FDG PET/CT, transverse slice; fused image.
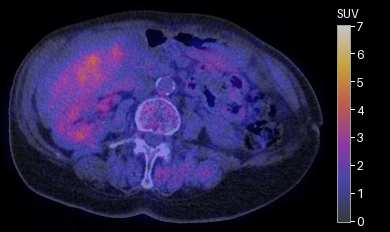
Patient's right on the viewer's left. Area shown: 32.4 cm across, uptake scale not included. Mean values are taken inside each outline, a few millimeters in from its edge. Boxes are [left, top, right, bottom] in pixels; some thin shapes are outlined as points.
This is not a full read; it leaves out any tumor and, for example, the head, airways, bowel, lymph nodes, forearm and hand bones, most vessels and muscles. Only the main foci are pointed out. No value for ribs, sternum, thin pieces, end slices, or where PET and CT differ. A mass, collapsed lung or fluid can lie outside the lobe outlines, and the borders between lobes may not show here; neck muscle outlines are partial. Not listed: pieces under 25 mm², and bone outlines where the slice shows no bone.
Abdominal level.
| Structure | Location | Uptake |
|---|---|---|
| gallbladder | [134, 38, 140, 44] | - |
| left kidney | [206, 116, 233, 146] | - |
| right kidney | [52, 95, 107, 147] | SUVmean about 2.5 |
| liver | [35, 28, 144, 127] | SUVmean about 2.1 |
| pancreas | [138, 52, 171, 71] | SUVmean about 1.4 |
| stomach | [172, 33, 250, 69] | SUVmean about 1.5 |
| aorta | [155, 76, 174, 94] | SUVmean about 1.6 |
| inferior vena cava | [134, 78, 153, 95] | SUVmean about 1.3 |
| left deep back muscles | [155, 155, 217, 192] | SUVmean about 1.6 |
| right deep back muscles | [78, 150, 140, 189] | SUVmean about 1.1 |
| left psoas | [183, 110, 199, 140] | SUVmean about 1.3 |
| right psoas | [111, 102, 128, 132] | SUVmean about 1.5 |
| vertebrae (parts of two levels) | [135, 98, 180, 134] and [111, 139, 130, 146] and outline 137,139 144,141 151,148 164,145 165,158 164,155 158,155 151,165 150,188 141,184 145,177 146,159 144,152 137,152 and [166, 148, 170, 160] | SUVmean about 1.9 |